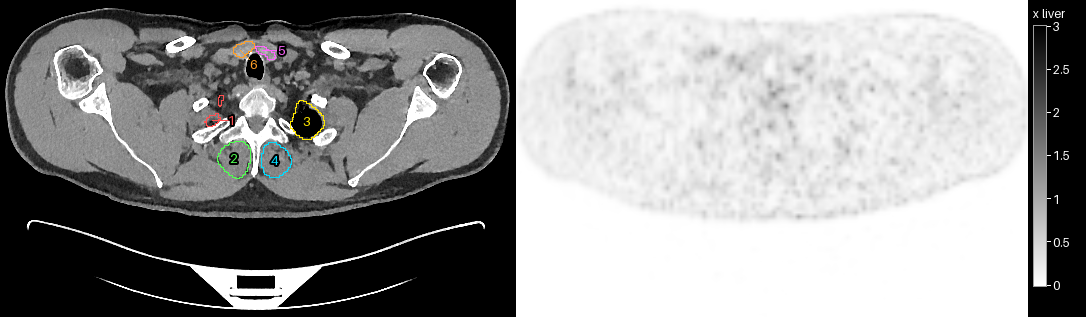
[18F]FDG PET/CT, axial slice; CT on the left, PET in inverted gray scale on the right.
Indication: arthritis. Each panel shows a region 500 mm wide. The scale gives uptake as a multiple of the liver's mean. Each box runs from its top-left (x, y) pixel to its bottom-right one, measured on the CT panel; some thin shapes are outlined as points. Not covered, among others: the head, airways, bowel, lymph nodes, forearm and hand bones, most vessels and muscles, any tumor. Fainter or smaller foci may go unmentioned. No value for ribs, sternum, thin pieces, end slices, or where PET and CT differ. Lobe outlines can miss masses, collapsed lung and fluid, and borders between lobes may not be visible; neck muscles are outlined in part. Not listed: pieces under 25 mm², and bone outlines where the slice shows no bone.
The slice passes through the thoracic inlet.
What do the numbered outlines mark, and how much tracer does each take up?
1: right upper lobe
2: right deep back muscles, mean uptake 0.3 times the liver's
3: left upper lobe
4: left deep back muscles, mean uptake 0.3 times the liver's
5: left thyroid lobe
6: right thyroid lobe, mean uptake 0.4 times the liver's
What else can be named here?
Left clavicle: (318, 40) to (347, 57); mean uptake 0.2 times the liver's
Right clavicle: (167, 35) to (200, 51); mean uptake 0.2 times the liver's
Left humerus: (425, 54) to (461, 97); mean uptake 0.2 times the liver's
Right humerus: (53, 46) to (99, 99); mean uptake 0.2 times the liver's
Left scapula: outline (418, 87) (432, 95) (435, 101) (432, 114) (411, 123) (398, 145) (374, 168) (368, 169) (358, 179) (357, 185) (351, 186) (351, 179) (377, 163) (398, 142); mean uptake 0.4 times the liver's
Right scapula: outline (98, 83) (103, 83) (115, 132) (138, 160) (154, 170) (160, 186) (156, 185) (150, 170) (133, 159) (118, 142) (103, 117) (81, 108) (81, 98); mean uptake 0.3 times the liver's
Vertebrae (parts of two levels): (239, 89) to (275, 116) and outline (242, 115) (251, 117) (246, 125) (252, 135) (264, 131) (262, 117) (266, 115) (272, 118) (284, 136) (284, 140) (269, 140) (261, 146) (254, 177) (250, 147) (241, 139) (222, 140) (222, 135) (237, 126); mean uptake 0.6 times the liver's
Right ribs: (192, 98) to (208, 110) and outline (232, 114) (236, 115) (234, 120) (207, 141) (198, 143) (190, 137) (194, 131) (211, 127)
Left ribs: (311, 93) to (327, 107) and (277, 117) to (292, 132) and (314, 128) to (337, 144)